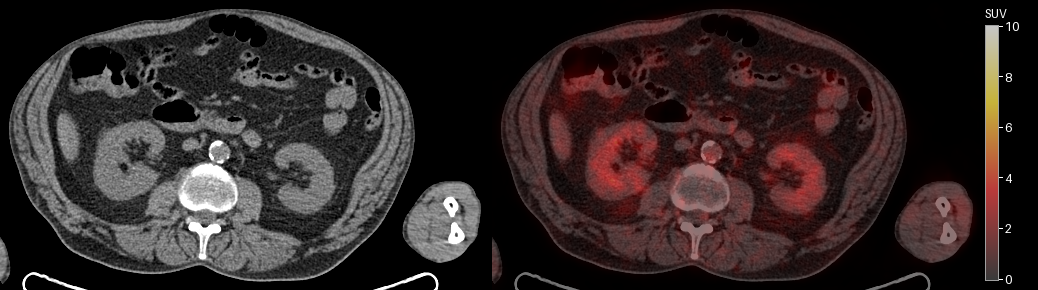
[18F]FDG PET/CT, axial view; CT on the left, PET fused with CT on the right.
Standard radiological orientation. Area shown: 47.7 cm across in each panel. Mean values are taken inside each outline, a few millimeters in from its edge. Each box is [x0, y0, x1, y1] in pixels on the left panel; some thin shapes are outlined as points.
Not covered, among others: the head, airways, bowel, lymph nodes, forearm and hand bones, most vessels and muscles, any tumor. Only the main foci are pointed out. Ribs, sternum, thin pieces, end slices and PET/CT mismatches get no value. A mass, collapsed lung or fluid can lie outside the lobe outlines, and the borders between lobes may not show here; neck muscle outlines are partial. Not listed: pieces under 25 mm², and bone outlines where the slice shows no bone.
Abdominal level.
Outlined structures:
- Left kidney: [274, 143, 333, 213]; SUVmean 2.3
- Right kidney: [93, 121, 164, 199]; SUVmean 2.3
- Liver: [57, 112, 78, 160]; SUVmean 1.6
- Aorta: [208, 141, 230, 162]; SUVmean 1.7
- Inferior vena cava: [182, 137, 198, 150]
- Left deep back muscles: [210, 231, 286, 267]; SUVmean 0.8
- Right deep back muscles: [123, 228, 196, 262]; SUVmean 0.8
- Left psoas: [237, 180, 259, 219]; SUVmean 1.1
- Right psoas: [147, 180, 175, 214]; SUVmean 0.9
- Vertebrae (parts of two levels): [193, 165, 230, 180] and [180, 197, 218, 210] and outline 190,223 196,223 202,228 211,225 219,226 219,231 214,231 207,238 204,248 206,256 204,257 199,257 200,237 196,231 190,230